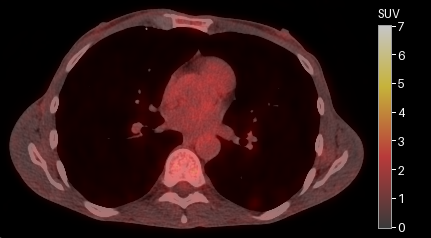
18F-FDG PET/CT, transverse slice; PET fused with CT.
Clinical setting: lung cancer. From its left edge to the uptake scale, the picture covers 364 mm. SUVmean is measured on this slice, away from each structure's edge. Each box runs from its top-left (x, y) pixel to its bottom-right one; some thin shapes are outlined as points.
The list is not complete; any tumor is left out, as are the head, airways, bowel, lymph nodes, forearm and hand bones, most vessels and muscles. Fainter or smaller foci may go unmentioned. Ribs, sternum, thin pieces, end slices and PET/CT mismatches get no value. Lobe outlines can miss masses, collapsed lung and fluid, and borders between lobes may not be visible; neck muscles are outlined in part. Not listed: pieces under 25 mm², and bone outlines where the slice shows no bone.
The slice passes through the chest.
Outlined structures:
- Left lower lobe: (205, 119) to (315, 209); SUVmean about 0.5
- Right lower lobe: (58, 116) to (181, 206) and (142, 115) to (161, 126); SUVmean about 0.4
- Right middle lobe: (56, 53) to (166, 124); SUVmean about 0.4
- Left upper lobe: (201, 33) to (318, 134); SUVmean about 0.4
- Right upper lobe: (79, 27) to (206, 78); SUVmean about 0.3
- Left atrium: (167, 102) to (217, 134); SUVmean about 1.9
- Right atrium: (164, 75) to (174, 94)
- Aorta: (176, 73) to (209, 101) and (195, 135) to (220, 160); SUVmean about 1.9
- Junction of the right ventricular outflow tract and the main pulmonary artery: (201, 58) to (235, 92); SUVmean about 1.7
- Left deep back muscles: (189, 206) to (232, 223); SUVmean about 0.8
- Right deep back muscles: (136, 204) to (178, 223); SUVmean about 0.8
- Left scapula: (314, 152) to (347, 187)
- Right scapula: outline (30, 144) (35, 147) (44, 160) (49, 175) (61, 185) (61, 189) (53, 185) (44, 170) (31, 159) (28, 152)
- Sternum: (169, 15) to (208, 30)
- Vertebrae (parts of two levels): (164, 149) to (203, 186) and (158, 193) to (208, 206) and (182, 215) to (186, 221); SUVmean about 2.3
- Right ribs: (65, 45) to (87, 71) and (50, 98) to (58, 112) and (50, 130) to (57, 148) and (58, 161) to (69, 186) and (85, 202) to (118, 215)
- Left ribs: (298, 56) to (312, 74) and (318, 98) to (323, 114) and (315, 135) to (321, 155) and (299, 169) to (314, 195) and (253, 202) to (288, 218)